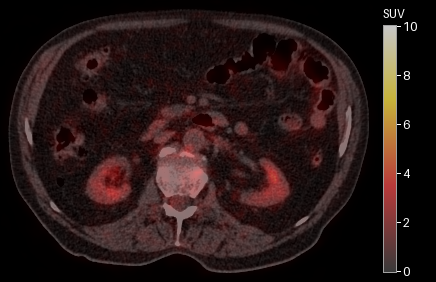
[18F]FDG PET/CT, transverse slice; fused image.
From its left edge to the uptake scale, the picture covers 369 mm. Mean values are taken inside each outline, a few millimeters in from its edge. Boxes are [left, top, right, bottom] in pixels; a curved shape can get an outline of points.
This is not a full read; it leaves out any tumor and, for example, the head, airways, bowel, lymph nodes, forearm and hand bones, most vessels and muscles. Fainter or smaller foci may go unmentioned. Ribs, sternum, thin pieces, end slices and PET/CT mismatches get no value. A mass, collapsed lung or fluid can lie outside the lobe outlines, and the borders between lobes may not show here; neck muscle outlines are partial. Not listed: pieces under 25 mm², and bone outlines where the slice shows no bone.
Abdominal level.
| Structure | Location | Uptake |
|---|---|---|
| left kidney | [240, 158, 289, 206] | SUVmean 2.3 |
| right kidney | [85, 155, 130, 203] | SUVmean 2.2 |
| pancreas | [162, 104, 187, 117] | - |
| aorta | [182, 129, 204, 151] | SUVmean 1.1 |
| inferior vena cava | [154, 132, 170, 143] | - |
| left deep back muscles | [185, 218, 263, 254] | SUVmean 0.6 |
| right deep back muscles | [96, 217, 173, 249] | SUVmean 0.7 |
| left psoas | [207, 184, 216, 205] | - |
| right psoas | [140, 180, 156, 205] | SUVmean 0.6 |
| vertebrae (parts of two levels) | [160, 147, 173, 155] and [182, 152, 192, 155] and [158, 160, 207, 196] and outline 165,204 178,212 182,212 189,207 195,207 192,214 185,217 181,222 178,235 177,219 167,214 163,208 | SUVmean 1.4 |
| right ribs | [25, 124, 30, 143] and [50, 201, 59, 211] | - |
| left ribs | [339, 127, 349, 154] and [296, 217, 307, 225] | - |